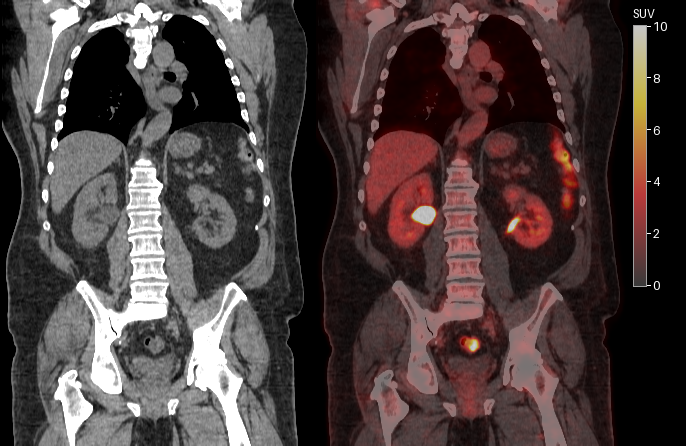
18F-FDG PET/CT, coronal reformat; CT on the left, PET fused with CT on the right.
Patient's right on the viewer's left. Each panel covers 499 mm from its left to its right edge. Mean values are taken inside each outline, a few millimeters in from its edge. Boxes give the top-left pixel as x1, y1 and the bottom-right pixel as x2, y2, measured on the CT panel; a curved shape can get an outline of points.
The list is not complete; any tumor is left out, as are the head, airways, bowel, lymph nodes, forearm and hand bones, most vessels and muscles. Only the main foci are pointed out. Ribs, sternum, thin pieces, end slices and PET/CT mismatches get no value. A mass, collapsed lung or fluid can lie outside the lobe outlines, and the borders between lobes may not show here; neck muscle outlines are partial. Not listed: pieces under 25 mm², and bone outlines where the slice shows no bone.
The plane lies in the back part of the trunk.
Structures:
- Left adrenal gland: x1=173 y1=163 x2=182 y2=174
- Right adrenal gland: x1=115 y1=157 x2=120 y2=165
- Left kidney: x1=188 y1=185 x2=235 y2=247; SUVmean 3.0
- Right kidney: x1=71 y1=173 x2=116 y2=247; SUVmean 2.9
- Liver: x1=49 y1=131 x2=121 y2=214; SUVmean 2.4
- Left lower lobe: x1=171 y1=91 x2=248 y2=132; SUVmean 0.5
- Right lower lobe: x1=57 y1=70 x2=144 y2=144; SUVmean 0.7
- Left upper lobe: x1=162 y1=16 x2=234 y2=92; SUVmean 0.6
- Right upper lobe: x1=69 y1=28 x2=128 y2=90; SUVmean 0.6
- Stomach: x1=168 y1=131 x2=201 y2=156; SUVmean 1.5
- Aorta: x1=141 y1=110 x2=170 y2=148 and x1=153 y1=42 x2=173 y2=69; SUVmean 1.8
- Portal and splenic vein: x1=204 y1=164 x2=213 y2=172
- Pulmonary artery: x1=169 y1=61 x2=183 y2=71; SUVmean 1.9
- Left deep back muscles: x1=146 y1=0 x2=159 y2=8
- Right deep back muscles: x1=116 y1=0 x2=134 y2=13; SUVmean 1.1
- Left gluteus medius: x1=233 y1=303 x2=265 y2=366; SUVmean 0.6
- Right gluteus medius: x1=45 y1=290 x2=87 y2=370; SUVmean 0.5
- Left gluteus minimus: x1=221 y1=318 x2=240 y2=370; SUVmean 0.6
- Right gluteus minimus: x1=79 y1=334 x2=93 y2=366
- Left iliopsoas: outline 163,210 167,212 184,245 190,266 194,300 200,301 214,292 220,292 223,297 221,305 214,316 196,330 192,328 182,306 172,295 170,275 166,265 167,250 163,242 164,227 161,221; SUVmean 0.5
- Right psoas: x1=108 y1=212 x2=129 y2=291; SUVmean 0.5
- Right iliopsoas: x1=95 y1=290 x2=111 y2=305
- Left ilium and acetabulum: outline 229,283 234,283 241,290 245,300 239,300 231,308 224,320 217,346 223,353 224,361 221,363 213,359 212,361 210,359 205,361 193,371 193,380 196,381 196,384 194,382 187,384 188,367 194,347 193,332 207,324 218,314 225,289; SUVmean 1.0
- Left inferior pubic (ischiopubic) ramus: x1=168 y1=399 x2=177 y2=414; SUVmean 1.1
- Right ilium and acetabulum: x1=76 y1=282 x2=120 y2=393; SUVmean 0.9
- Right inferior pubic (ischiopubic) ramus: x1=127 y1=402 x2=139 y2=415
- Sacrum: x1=109 y1=303 x2=165 y2=335; SUVmean 1.4
- Right clavicle: x1=69 y1=0 x2=88 y2=6
- Left femur: x1=196 y1=359 x2=249 y2=445; SUVmean 0.8
- Right femur: x1=55 y1=369 x2=91 y2=445; SUVmean 0.9
- Left humerus: x1=230 y1=0 x2=240 y2=1
- Right humerus: x1=41 y1=0 x2=50 y2=4
- Left scapula: x1=202 y1=0 x2=240 y2=22; SUVmean 1.2
- Right scapula: outline 71,3 76,5 77,20 63,29 53,42 42,89 40,107 36,113 38,93 52,44 51,14 57,7 68,7; SUVmean 1.0
- Vertebrae (parts of 12 levels): x1=134 y1=3 x2=151 y2=15 and x1=117 y1=12 x2=139 y2=23 and x1=143 y1=12 x2=160 y2=22 and x1=145 y1=26 x2=151 y2=29 and x1=133 y1=30 x2=151 y2=48 and x1=135 y1=49 x2=149 y2=64 and x1=135 y1=63 x2=143 y2=67 and x1=136 y1=159 x2=148 y2=165 and x1=129 y1=168 x2=160 y2=184 and x1=127 y1=187 x2=160 y2=207 and x1=127 y1=212 x2=160 y2=232 and x1=129 y1=234 x2=162 y2=254 and x1=131 y1=259 x2=165 y2=279 and x1=131 y1=283 x2=166 y2=302; SUVmean 1.7
- Right ribs: x1=88 y1=16 x2=117 y2=30 and x1=126 y1=28 x2=131 y2=36 and x1=71 y1=47 x2=79 y2=58 and x1=64 y1=70 x2=71 y2=79 and x1=61 y1=89 x2=67 y2=99 and x1=58 y1=105 x2=64 y2=116 and x1=55 y1=121 x2=61 y2=130 and x1=51 y1=138 x2=56 y2=149 and x1=48 y1=163 x2=51 y2=174 and x1=42 y1=191 x2=47 y2=202 and x1=43 y1=220 x2=48 y2=230
- Left ribs: x1=162 y1=14 x2=170 y2=20 and x1=194 y1=16 x2=207 y2=25 and x1=153 y1=26 x2=156 y2=34 and x1=217 y1=40 x2=224 y2=50 and x1=225 y1=59 x2=232 y2=67 and x1=232 y1=77 x2=238 y2=85 and x1=237 y1=93 x2=243 y2=102 and x1=241 y1=110 x2=247 y2=121 and x1=250 y1=133 x2=255 y2=144 and x1=257 y1=159 x2=262 y2=170 and x1=264 y1=196 x2=268 y2=205
Increased uptake in or close to the left kidney lies at x1=190 y1=217 x2=204 y2=233, x1=213 y1=229 x2=227 y2=235 and x1=220 y1=215 x2=225 y2=219; highest among them: peak above SUV 10, the top of the scale. On PET there is increased uptake at x1=91 y1=233 x2=94 y2=237 and x1=94 y1=205 x2=120 y2=225, in or next to the right kidney (brightest of these: peak above SUV 10, the top of the scale).
There is a focus of increased uptake at the level of the lower neck, 13 cm right of the midline, next to the right scapula (peak SUV 3.5 in this picture), at x1=57 y1=2 x2=61 y2=4.
There is increased uptake outside the named organs at x1=147 y1=338 x2=162 y2=351, x1=247 y1=196 x2=254 y2=207 and x1=249 y1=180 x2=258 y2=184 (brightest of these: peak above SUV 10, the top of the scale). Uptake is also increased at x1=240 y1=150 x2=255 y2=172 (peak SUV 6.6 in this picture).